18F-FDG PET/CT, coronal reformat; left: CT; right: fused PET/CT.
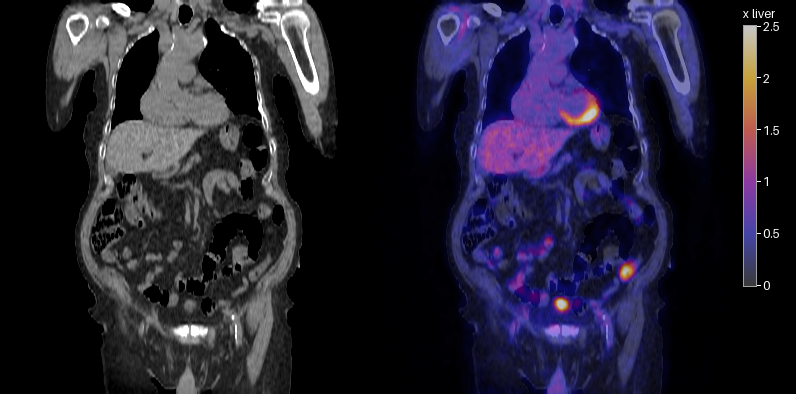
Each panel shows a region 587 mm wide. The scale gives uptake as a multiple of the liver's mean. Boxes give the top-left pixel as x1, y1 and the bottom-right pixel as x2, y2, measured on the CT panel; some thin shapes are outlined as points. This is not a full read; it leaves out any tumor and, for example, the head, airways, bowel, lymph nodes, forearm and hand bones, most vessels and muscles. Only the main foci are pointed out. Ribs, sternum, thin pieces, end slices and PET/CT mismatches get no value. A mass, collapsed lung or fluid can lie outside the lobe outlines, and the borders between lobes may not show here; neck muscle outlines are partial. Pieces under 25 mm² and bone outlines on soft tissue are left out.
The plane lies in the front part of the trunk.
On this slice:
Urinary bladder: x1=187 y1=303 x2=191 y2=309
Gallbladder: x1=106 y1=166 x2=116 y2=177
Liver: x1=106 y1=119 x2=203 y2=171; mean uptake on this slice 1.0 times the whole liver's mean
Left lower lobe: x1=254 y1=113 x2=259 y2=118
Right middle lobe: x1=112 y1=81 x2=148 y2=127; mean uptake 0.3 times the liver's
Left upper lobe: x1=199 y1=19 x2=258 y2=115; mean uptake 0.2 times the liver's
Right upper lobe: x1=116 y1=31 x2=158 y2=93; mean uptake 0.2 times the liver's
Pancreas: outline 194,153 198,153 200,156 200,162 193,162 188,171 183,171 182,174 179,174 179,172 182,171 182,166 184,163 187,163 190,156 193,156
Stomach: x1=220 y1=125 x2=239 y2=149 and x1=153 y1=163 x2=178 y2=177; mean uptake 0.7 times the liver's
Right thyroid lobe: x1=171 y1=0 x2=177 y2=21
Myocardium: outline 207,91 214,91 215,94 220,94 222,99 225,100 225,105 228,109 227,118 217,127 199,127 198,124 193,124 192,121 189,121 185,115 185,109 187,109 187,112 194,119 199,119 200,122 214,122 215,119 219,118 221,112 220,103 213,96 203,96; peak above 2.5 times the liver's mean, the top of the scale
Right atrium: x1=140 y1=84 x2=182 y2=124; mean uptake 0.7 times the liver's
Left ventricle: x1=184 y1=97 x2=220 y2=121; mean uptake 0.9 times the liver's
Right ventricle: x1=177 y1=116 x2=184 y2=124
Aorta: x1=157 y1=34 x2=205 y2=102; mean uptake 0.7 times the liver's
Left external iliac or femoral artery: x1=226 y1=310 x2=241 y2=343
Right femoral artery: x1=139 y1=322 x2=143 y2=334
Left femoral vein: x1=230 y1=325 x2=233 y2=334
Portal and splenic vein: x1=146 y1=150 x2=151 y2=152
Pulmonary artery: x1=178 y1=66 x2=194 y2=80; mean uptake 0.7 times the liver's
Left iliopsoas: x1=248 y1=294 x2=266 y2=330
Left pubic bone near the pubic tubercle: x1=190 y1=325 x2=206 y2=337
Right pubic bone near the pubic tubercle: x1=174 y1=325 x2=188 y2=337
Left clavicle: x1=258 y1=0 x2=285 y2=8
Right clavicle: x1=114 y1=6 x2=129 y2=15
Left humerus: x1=280 y1=9 x2=318 y2=93; mean uptake 0.2 times the liver's
Right humerus: x1=67 y1=13 x2=88 y2=43; mean uptake 0.2 times the liver's
Left scapula: x1=259 y1=9 x2=281 y2=27 and x1=284 y1=0 x2=301 y2=12; mean uptake 0.4 times the liver's
Right scapula: x1=96 y1=19 x2=107 y2=27
Right ribs: x1=141 y1=25 x2=153 y2=37 and x1=126 y1=44 x2=132 y2=52 and x1=118 y1=59 x2=121 y2=68 and x1=112 y1=75 x2=115 y2=87 and x1=111 y1=97 x2=114 y2=108 and x1=105 y1=122 x2=110 y2=133 and x1=100 y1=144 x2=104 y2=158
Left ribs: x1=221 y1=25 x2=233 y2=37 and x1=240 y1=41 x2=246 y2=49 and x1=252 y1=56 x2=256 y2=65 and x1=255 y1=72 x2=258 y2=80 and x1=257 y1=94 x2=260 y2=102 and x1=262 y1=116 x2=267 y2=127 and x1=270 y1=141 x2=274 y2=155 and x1=264 y1=172 x2=271 y2=180
Further areas of uptake in the abdomen or pelvis: x1=251 y1=266 x2=259 y2=274; peak above 2.5 times the liver's mean, the top of the scale.